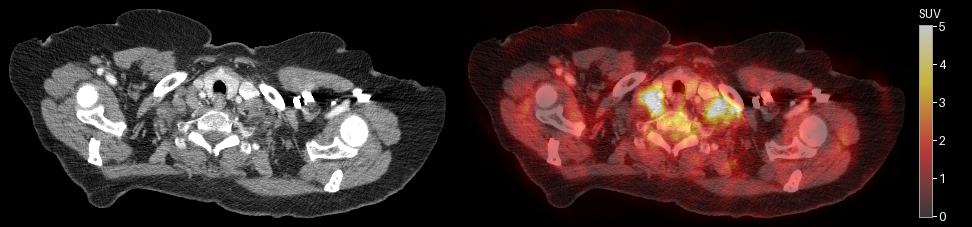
18F-FDG PET/CT, axial view; left: CT; right: fused PET/CT.
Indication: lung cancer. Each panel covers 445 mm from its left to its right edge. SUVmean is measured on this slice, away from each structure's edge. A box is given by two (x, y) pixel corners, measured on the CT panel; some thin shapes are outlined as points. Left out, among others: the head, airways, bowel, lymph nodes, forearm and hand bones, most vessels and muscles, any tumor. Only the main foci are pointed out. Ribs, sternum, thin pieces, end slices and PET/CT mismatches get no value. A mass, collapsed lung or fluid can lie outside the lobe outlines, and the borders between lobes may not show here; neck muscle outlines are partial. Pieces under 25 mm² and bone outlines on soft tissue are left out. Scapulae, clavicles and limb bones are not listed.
The slice passes through the thoracic inlet.
| Structure | Location |
|---|---|
| left deep back muscles | (218, 149)-(243, 174) |
| right deep back muscles | (177, 147)-(205, 169) |
| vertebrae (parts of two levels) | (197, 112)-(231, 131) and (178, 122)-(189, 131) and (241, 127)-(253, 135) and (190, 136)-(211, 151) and (214, 138)-(237, 154) and (175, 138)-(185, 148) and (241, 143)-(249, 152) |
Focal uptake in the lower neck, right of the midline, next to the spine, at (181, 89)-(202, 114): peak above SUV 5, the top of the scale. A focus of increased uptake lies in the lower neck, left of the midline, at (248, 97)-(280, 118); peak above SUV 5, the top of the scale.